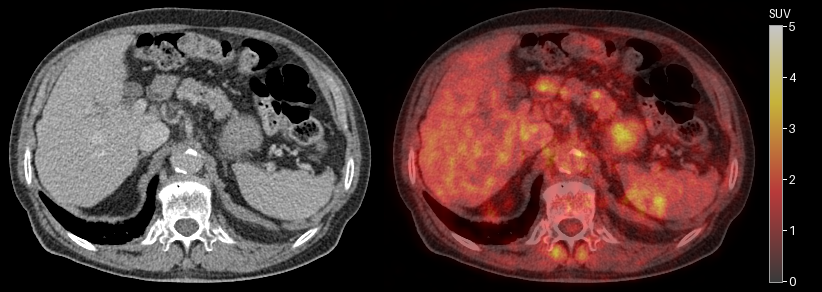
PET/CT with FDG, transverse slice; CT on the left, PET fused with CT on the right.
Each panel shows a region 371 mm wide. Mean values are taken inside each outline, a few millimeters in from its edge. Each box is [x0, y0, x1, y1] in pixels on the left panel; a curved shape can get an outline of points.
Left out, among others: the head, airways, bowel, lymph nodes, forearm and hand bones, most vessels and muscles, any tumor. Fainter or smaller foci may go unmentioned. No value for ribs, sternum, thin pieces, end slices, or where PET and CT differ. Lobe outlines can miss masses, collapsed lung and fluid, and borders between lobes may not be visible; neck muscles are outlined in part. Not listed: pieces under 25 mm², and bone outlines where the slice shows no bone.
Lower chest and upper abdomen.
The right adrenal is at [139, 152, 148, 159]. Gallbladder: [128, 83, 136, 91]. The liver is at [36, 33, 159, 206], mean SUV 1.8. Lower lobe of the right lung outline 153,178 156,178 156,188 152,216 141,234 122,243 97,243 77,236 54,217 40,196 42,193 80,220 121,223 139,214: mean SUV 0.5. Pancreas, [176, 78, 232, 117], mean SUV 1.8. Spleen, [233, 163, 336, 219], mean SUV 1.8. Stomach with its contents [219, 112, 262, 156] and [162, 75, 178, 86]: mean SUV 2.6. The aorta is at [171, 149, 202, 172], mean SUV 2.0. IVC, [137, 121, 168, 149], mean SUV 1.9. The portal or splenic vein is at [133, 98, 147, 112]. Left paraspinal muscles, [193, 244, 268, 269], mean SUV 1.2. Right paraspinal muscles, [116, 246, 181, 266], mean SUV 1.4. Vertebra, [160, 181, 215, 251], mean SUV 1.6. Right ribs: [25, 150, 30, 185] and [143, 221, 161, 243] and [69, 233, 96, 249]. The left ribs are at [345, 160, 353, 189] and [293, 229, 315, 246] and [213, 229, 232, 242].